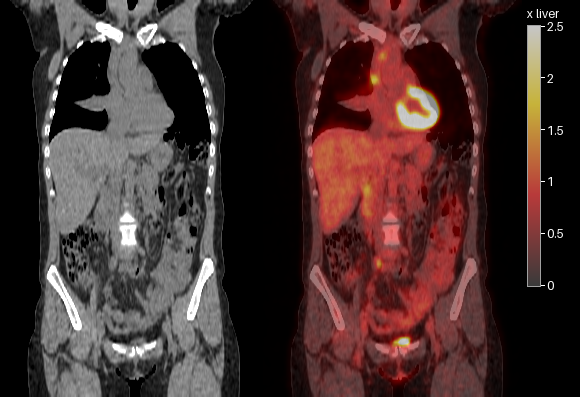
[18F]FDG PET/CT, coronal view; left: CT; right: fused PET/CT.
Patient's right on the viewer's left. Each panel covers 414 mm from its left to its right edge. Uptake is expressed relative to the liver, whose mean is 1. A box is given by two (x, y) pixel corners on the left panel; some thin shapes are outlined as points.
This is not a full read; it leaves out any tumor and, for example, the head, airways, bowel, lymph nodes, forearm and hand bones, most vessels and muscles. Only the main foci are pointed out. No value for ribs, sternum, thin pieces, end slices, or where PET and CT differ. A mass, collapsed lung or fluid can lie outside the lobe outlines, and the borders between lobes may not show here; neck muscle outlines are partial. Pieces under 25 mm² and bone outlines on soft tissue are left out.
The plane lies in the middle of the trunk.
| Structure | Location | Uptake |
|---|---|---|
| urinary bladder | (132, 338)-(144, 346) | - |
| liver | (50, 128)-(161, 233) | here 1.0 times the whole liver's mean |
| left lower lobe | (168, 103)-(209, 140) | mean uptake 0.2 times the liver's |
| right lower lobe | (49, 103)-(107, 140) | mean uptake 0.3 times the liver's |
| right middle lobe | (56, 97)-(81, 105) and (85, 88)-(108, 96) | - |
| left upper lobe | (143, 44)-(203, 115) | mean uptake 0.2 times the liver's |
| right upper lobe | (59, 44)-(109, 96) | mean uptake 0.3 times the liver's |
| pancreas | (143, 166)-(158, 187) and (108, 194)-(109, 202) | mean uptake 0.8 times the liver's |
| stomach | (150, 138)-(172, 171) | mean uptake 0.8 times the liver's |
| left thyroid lobe | (131, 0)-(141, 15) | - |
| right thyroid lobe | (123, 0)-(130, 18) | - |
| myocardium | outline (146, 91) (151, 91) (152, 94) (160, 94) (171, 106) (175, 118) (173, 124) (167, 130) (141, 130) (135, 124) (134, 109) (136, 109) (142, 124) (148, 125) (149, 128) (163, 128) (170, 121) (170, 113) (164, 103) (160, 99) (149, 99) (148, 96) (145, 96) | peak above 2.5 times the liver's mean, the top of the scale |
| right atrium | (105, 88)-(132, 127) | mean uptake 0.8 times the liver's |
| left ventricle | (133, 94)-(169, 127) | mean uptake 2.1 times the liver's |
| right ventricle | (130, 122)-(136, 127) | - |
| aorta | (119, 53)-(139, 96) and (125, 163)-(134, 199) | mean uptake 0.8 times the liver's |
| left iliac artery | (138, 247)-(144, 255) | - |
| left external iliac or femoral artery | (166, 316)-(169, 324) | - |
| right iliac artery | (110, 256)-(116, 271) | - |
| right external iliac artery | (97, 313)-(100, 321) | - |
| left external iliac or femoral vein | (162, 322)-(172, 346) | - |
| left iliac vein | (120, 250)-(133, 258) | - |
| right external iliac or femoral vein | (96, 322)-(104, 349) | - |
| right iliac vein | (113, 244)-(118, 255) | - |
| inferior vena cava | (109, 175)-(118, 215) and (107, 119)-(125, 140) and (110, 219)-(119, 240) | mean uptake 0.6 times the liver's |
| main pulmonary artery | (136, 66)-(151, 90) | mean uptake 0.8 times the liver's |
| left gluteus medius | (203, 278)-(220, 330) | mean uptake 0.2 times the liver's |
| right gluteus medius | (42, 284)-(55, 343) | mean uptake 0.3 times the liver's |
| left gluteus minimus | (198, 288)-(208, 333) | mean uptake 0.2 times the liver's |
| right gluteus minimus | (54, 291)-(67, 330) | mean uptake 0.3 times the liver's |
| left iliopsoas | (171, 275)-(197, 349) and (161, 275)-(170, 290) | mean uptake 0.4 times the liver's |
| right iliopsoas | (67, 288)-(96, 362) | mean uptake 0.4 times the liver's |
| left ilium | outline (205, 259) (210, 259) (213, 271) (210, 272) (202, 284) (194, 318) (187, 318) (188, 309) | mean uptake 0.4 times the liver's |
| left pubic bone | (136, 341)-(154, 355) | - |
| right ilium | outline (50, 266) (55, 266) (58, 277) (76, 309) (80, 322) (80, 327) (77, 330) (76, 327) (73, 327) (61, 294) (48, 280) (47, 275) | mean uptake 0.5 times the liver's |
| right pubic bone | (113, 344)-(134, 355) | - |
| left clavicle | (138, 25)-(156, 46) | mean uptake 0.4 times the liver's |
| right clavicle | (97, 22)-(121, 43) | - |
| vertebrae (parts of two levels) | (121, 216)-(131, 221) and (120, 225)-(134, 243) | - |
| right ribs | (91, 34)-(104, 43) and (78, 41)-(82, 46) and (63, 59)-(66, 65) and (56, 75)-(60, 83) and (53, 91)-(56, 99) and (50, 109)-(54, 118) and (45, 125)-(49, 133) and (45, 147)-(48, 155) and (46, 169)-(49, 177) | - |
| left ribs | (160, 38)-(164, 43) and (179, 44)-(183, 49) and (192, 63)-(196, 68) and (198, 75)-(202, 83) and (203, 88)-(207, 96) and (206, 106)-(210, 115) and (210, 122)-(214, 133) and (210, 144)-(213, 155) and (209, 166)-(213, 174) | - |
Focal uptake in the chest, right of the midline, next to the right upper lobe, at (108, 75)-(115, 80): peak uptake 1.9 times the liver's mean. A focus of increased uptake lies in the chest, near the midline, next to the aorta, at (119, 53)-(121, 58); peak uptake 1.4 times the liver's mean.